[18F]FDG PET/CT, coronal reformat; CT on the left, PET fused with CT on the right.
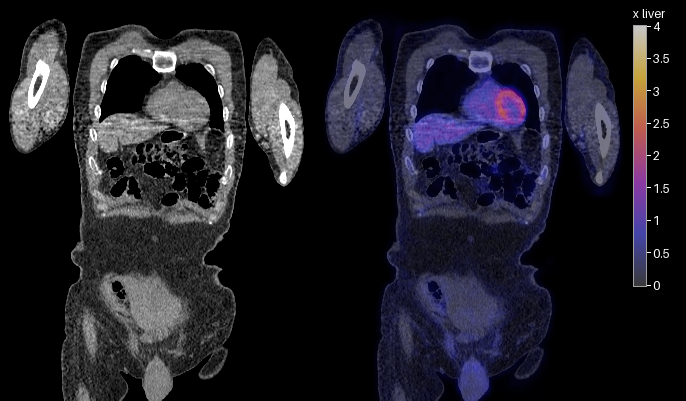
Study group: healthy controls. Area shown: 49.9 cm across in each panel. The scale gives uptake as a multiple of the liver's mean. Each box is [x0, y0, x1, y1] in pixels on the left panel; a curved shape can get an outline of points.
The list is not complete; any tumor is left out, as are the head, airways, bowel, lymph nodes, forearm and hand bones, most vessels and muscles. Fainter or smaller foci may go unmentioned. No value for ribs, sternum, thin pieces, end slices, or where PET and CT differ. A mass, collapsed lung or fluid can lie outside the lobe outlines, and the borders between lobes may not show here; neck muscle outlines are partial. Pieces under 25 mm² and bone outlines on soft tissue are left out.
The plane lies in the front part of the trunk.
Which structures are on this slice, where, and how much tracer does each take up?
Liver, [97, 114, 167, 153], here 1.0 times the whole liver's mean. Middle lobe of the right lung, [99, 78, 156, 120], about 0.1 x liver. Upper lobe of the left lung [177, 66, 223, 129]: about 0.2 x liver. Upper lobe of the right lung [110, 57, 158, 79]: about 0.1 x liver. The stomach with its contents is at [159, 130, 185, 145], about 0.2 x liver. The heart muscle is at [183, 91, 209, 123], up to 2.4 x liver. The left ventricle is at [188, 98, 203, 120], about 1.1 x liver. Right ventricle [147, 82, 191, 125]: about 1.0 x liver. Left humerus, [279, 102, 294, 157] and [280, 171, 285, 183], about 0.1 x liver. Right humerus [27, 60, 48, 109]: about 0.2 x liver. Sternum: [153, 51, 174, 72]. The right ribs are at [110, 59, 117, 68] and [101, 80, 106, 91] and [94, 105, 100, 118] and [90, 129, 95, 139] and [89, 158, 100, 173]. The left ribs are at [204, 64, 213, 74] and [218, 85, 222, 97] and [223, 108, 227, 120] and [227, 135, 231, 145] and [223, 165, 231, 179].